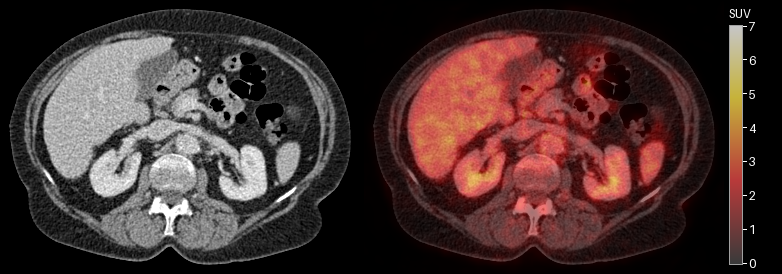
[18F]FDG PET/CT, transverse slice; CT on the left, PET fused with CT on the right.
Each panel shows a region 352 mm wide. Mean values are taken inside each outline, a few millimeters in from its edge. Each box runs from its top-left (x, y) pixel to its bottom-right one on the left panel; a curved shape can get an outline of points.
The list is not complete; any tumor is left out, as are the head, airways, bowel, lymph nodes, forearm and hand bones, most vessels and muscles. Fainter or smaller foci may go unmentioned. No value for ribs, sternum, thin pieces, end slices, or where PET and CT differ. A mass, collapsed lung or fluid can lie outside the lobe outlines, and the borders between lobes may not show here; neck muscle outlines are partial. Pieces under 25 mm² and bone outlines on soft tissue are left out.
Abdomen.
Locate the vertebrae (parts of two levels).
At (151, 155) to (193, 175) and (148, 196) to (160, 214) and (182, 199) to (190, 214) and (156, 204) to (184, 234).
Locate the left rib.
At (278, 187) to (295, 201).
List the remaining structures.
Stomach with its contents: (173, 59) to (198, 86); mean SUV 2.3
Right kidney: (90, 150) to (141, 197); mean SUV 3.0
Left kidney: (219, 145) to (266, 200); mean SUV 2.8
IVC: (148, 119) to (173, 140); mean SUV 2.2
Left psoas muscle: (197, 170) to (206, 197)
Liver: (44, 36) to (172, 178); mean SUV 2.8
Left paraspinal muscles: (177, 208) to (235, 246); mean SUV 0.9
Right psoas muscle: (139, 168) to (146, 194)
Portal or splenic vein: (181, 99) to (201, 110)
Spleen: (276, 142) to (300, 183); mean SUV 2.6
Gallbladder: (136, 50) to (176, 95); mean SUV 1.4
Right paraspinal muscles: (104, 210) to (161, 244); mean SUV 0.9
Pancreas: (171, 88) to (198, 117)
Aorta: (176, 133) to (198, 154); mean SUV 2.5
Increased uptake in or close to the right kidney lies at (107, 174) to (114, 183); SUV up to 4.3 here.